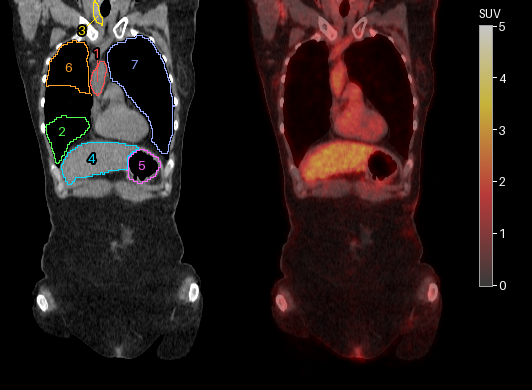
PET/CT with FDG, coronal reformat; CT on the left, PET fused with CT on the right.
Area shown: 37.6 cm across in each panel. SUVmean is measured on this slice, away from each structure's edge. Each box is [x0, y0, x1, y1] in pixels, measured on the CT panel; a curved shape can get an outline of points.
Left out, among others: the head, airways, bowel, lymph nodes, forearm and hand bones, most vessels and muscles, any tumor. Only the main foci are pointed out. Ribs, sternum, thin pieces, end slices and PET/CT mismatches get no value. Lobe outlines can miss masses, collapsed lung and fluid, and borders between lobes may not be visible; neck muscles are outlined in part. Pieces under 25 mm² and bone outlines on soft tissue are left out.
The plane lies in the front part of the trunk.
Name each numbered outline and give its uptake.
1: aorta, SUVmean about 2.2, similar to the liver
2: right lower lobe, SUVmean about 0.3, well below the liver
3: right thyroid lobe
4: liver, SUVmean about 2.5
5: stomach, SUVmean about 0.5, well below the liver
6: right upper lobe, SUVmean about 0.3, well below the liver
7: left upper lobe, SUVmean about 0.3, well below the liver
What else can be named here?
Right middle lobe: [44, 86, 91, 125]; SUVmean about 0.2, well below the liver
Left thyroid lobe: [103, 5, 116, 23]
Myocardium: outline 127,108 141,112 147,119 149,132 144,137 137,139 123,127 121,114
Right atrium: [88, 101, 98, 118]; SUVmean about 0.9, well below the liver
Left ventricle: [128, 115, 145, 135]; SUVmean about 1.6, below the liver
Right ventricle: [95, 94, 136, 141]; SUVmean about 1.7, below the liver
Pulmonary artery: [106, 82, 122, 95]; SUVmean about 1.8, below the liver
Left ilium: [189, 283, 197, 300]
Right ilium: [37, 296, 47, 310]
Left clavicle: [114, 17, 127, 37]; SUVmean about 1.0
Right clavicle: [79, 17, 97, 39]; SUVmean about 0.8
Right ribs: [71, 35, 80, 41] and [56, 44, 61, 48] and [46, 59, 48, 65] and [42, 75, 45, 83] and [41, 98, 43, 106] and [41, 124, 44, 132]
Left ribs: [131, 30, 136, 36] and [150, 37, 153, 43] and [162, 56, 165, 62] and [169, 75, 172, 83] and [173, 98, 176, 106] and [173, 122, 176, 128] and [168, 161, 172, 167]